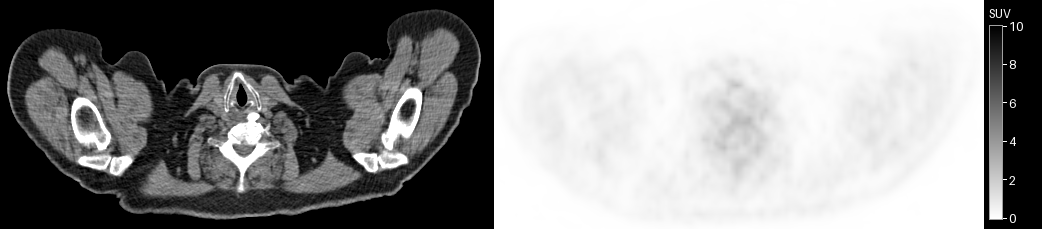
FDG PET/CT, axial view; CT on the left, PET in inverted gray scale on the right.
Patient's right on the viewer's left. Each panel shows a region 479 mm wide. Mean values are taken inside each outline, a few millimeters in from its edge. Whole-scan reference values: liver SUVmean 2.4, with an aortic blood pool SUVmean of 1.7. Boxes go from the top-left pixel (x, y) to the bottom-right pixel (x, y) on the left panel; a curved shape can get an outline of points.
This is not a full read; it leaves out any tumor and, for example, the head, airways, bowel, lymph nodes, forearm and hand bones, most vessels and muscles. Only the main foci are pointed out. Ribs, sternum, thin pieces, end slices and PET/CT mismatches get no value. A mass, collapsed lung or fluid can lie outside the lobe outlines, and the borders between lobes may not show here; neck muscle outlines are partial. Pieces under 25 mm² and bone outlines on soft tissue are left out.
The slice passes through the lower neck.
Anatomy and uptake:
- Left thyroid lobe: (262, 97) to (267, 111)
- Right thyroid lobe: (214, 95) to (222, 107)
- Left deep back muscles (part): (248, 157) to (278, 184); SUVmean 0.9
- Right deep back muscles (part): (205, 156) to (234, 183); SUVmean 0.8
- Left clavicle: (353, 153) to (378, 171); SUVmean 0.4
- Right clavicle: (110, 156) to (132, 174); SUVmean 0.5
- Left humerus: (382, 87) to (421, 150); SUVmean 0.5
- Right humerus: (71, 97) to (110, 150); SUVmean 0.4
- Left scapula: (378, 149) to (407, 168); SUVmean 0.7
- Right scapula: (77, 151) to (110, 169); SUVmean 0.6
- Cervical vertebrae (parts of two levels): (230, 117) to (268, 139) and outline (229, 133) (237, 141) (230, 145) (239, 157) (247, 157) (260, 143) (277, 141) (278, 145) (251, 161) (242, 177) (237, 164) (208, 141) (211, 137) (226, 142); SUVmean 2.1